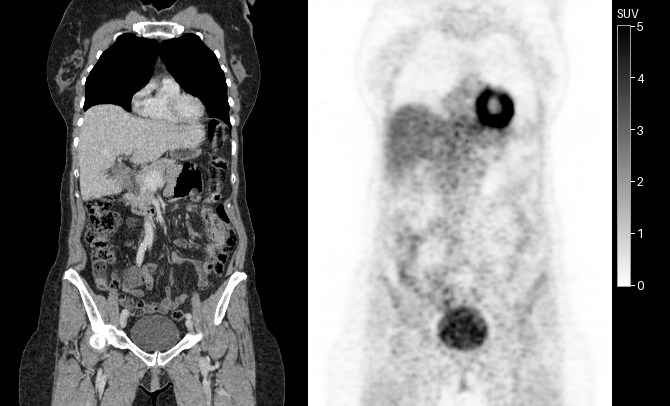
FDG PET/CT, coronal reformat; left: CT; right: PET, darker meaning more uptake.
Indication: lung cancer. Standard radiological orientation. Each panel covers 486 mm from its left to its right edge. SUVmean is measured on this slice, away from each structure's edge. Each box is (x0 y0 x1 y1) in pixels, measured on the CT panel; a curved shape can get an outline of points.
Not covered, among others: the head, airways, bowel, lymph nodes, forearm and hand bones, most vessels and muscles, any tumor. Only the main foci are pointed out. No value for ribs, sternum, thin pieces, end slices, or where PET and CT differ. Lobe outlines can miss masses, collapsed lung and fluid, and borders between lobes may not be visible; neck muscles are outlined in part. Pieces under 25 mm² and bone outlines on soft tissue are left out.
The plane lies in the front part of the trunk.
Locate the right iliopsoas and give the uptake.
At (86 286 117 324) and (82 349 99 367); SUVmean about 1.2.
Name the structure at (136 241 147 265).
Right common iliac artery, SUVmean about 1.6, below the liver.
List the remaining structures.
Left upper lobe: (161 34 226 112); SUVmean about 0.4, well below the liver
Left common iliac artery: (148 242 151 247)
Left gluteus minimus: (227 288 240 324); SUVmean about 0.9
Portal and splenic vein: (145 175 163 187) and (125 151 131 154)
Left external iliac artery: (185 312 191 317)
Right middle lobe: (84 70 140 110); SUVmean about 0.3, well below the liver
Left ribs: (196 33 201 39) and (214 51 219 57) and (220 64 225 71) and (226 79 229 85) and (228 98 232 105) and (230 117 233 125) and (232 141 235 154) and (231 175 234 182)
Right external iliac or femoral vein: (119 314 126 326)
Liver: (78 111 203 200); SUVmean about 2.4
Aorta: (145 218 152 241)
Right upper lobe: (90 34 158 86); SUVmean about 0.3, well below the liver
Right external iliac artery: (122 308 127 313)
Left external iliac or femoral vein: (185 318 192 329)
Left gluteus medius: (237 297 246 321); SUVmean about 0.9
Gallbladder: (112 164 119 169)
Left iliopsoas: (192 280 227 358); SUVmean about 1.2
Right ribs: (113 33 121 37) and (96 51 101 57) and (87 64 92 71) and (82 78 84 83) and (80 98 83 106) and (78 118 81 125) and (74 138 77 145) and (74 170 78 176)
Sternum: (142 21 174 37)
Right femur: (89 332 105 349)
Left pubic bone: outline 187,334 200,334 200,337 191,346 180,350 163,365 157,364 159,352 167,351; SUVmean about 1.3
Myocardium: (168 93 203 123); over SUV 5, where the scale ends
Right ventricle: (142 83 178 122); SUVmean about 2.0, below the liver
Right atrium: (131 86 147 110); SUVmean about 1.5, below the liver
Left lower lobe: (208 102 230 127)
Right ilium, acetabulum and pubic bone: outline 70,268 80,278 103,324 111,325 123,332 143,352 154,353 154,363 152,365 148,365 127,347 122,348 109,343 106,337 102,337 92,328 78,287 65,277 65,271; SUVmean about 1.4
Left ilium: outline 235,272 242,272 245,277 233,287 224,314 221,320 215,324 215,312 220,297 225,292 230,277; SUVmean about 1.6
Pancreas: (131 158 175 204); SUVmean about 1.6, below the liver
Right gluteus minimus: (70 283 83 326); SUVmean about 0.9
Pulmonary artery: (162 77 178 87)
Right gluteus medius: (58 292 72 329); SUVmean about 0.9
Left ventricle: (177 96 199 119); SUVmean about 3.7, above the liver
Urinary bladder: (131 315 178 349); peak over SUV 5, where the scale ends
Stomach: (170 145 200 159); SUVmean about 1.2, below the liver